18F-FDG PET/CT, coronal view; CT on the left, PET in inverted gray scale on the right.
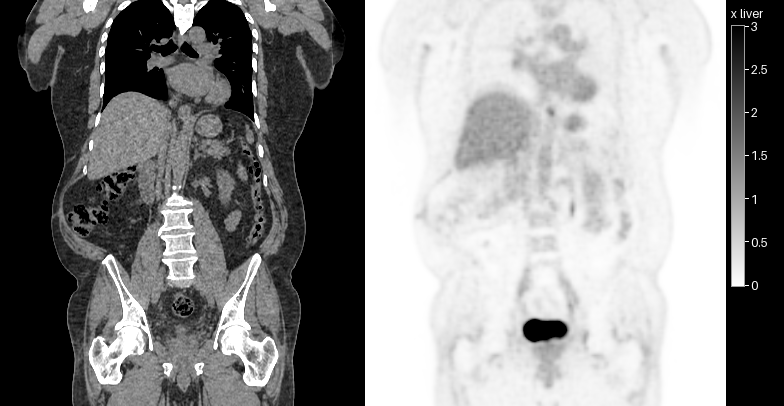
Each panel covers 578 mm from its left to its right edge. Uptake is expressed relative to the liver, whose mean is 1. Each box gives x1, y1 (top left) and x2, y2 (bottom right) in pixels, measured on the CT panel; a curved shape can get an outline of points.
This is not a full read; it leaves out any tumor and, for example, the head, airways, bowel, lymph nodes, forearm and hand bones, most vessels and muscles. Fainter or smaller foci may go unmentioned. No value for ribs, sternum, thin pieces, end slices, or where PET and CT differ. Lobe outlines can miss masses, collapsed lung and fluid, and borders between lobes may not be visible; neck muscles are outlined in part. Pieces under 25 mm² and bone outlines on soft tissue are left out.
The plane lies in the middle of the trunk.
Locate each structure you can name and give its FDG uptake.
[{"structure": "left adrenal gland", "location": "x1=192 y1=150 x2=203 y2=163"}, {"structure": "urinary bladder", "location": "x1=176 y1=327 x2=183 y2=330"}, {"structure": "left kidney", "location": "x1=217 y1=174 x2=233 y2=204"}, {"structure": "liver", "location": "x1=87 y1=94 x2=163 y2=181 and x1=169 y1=125 x2=172 y2=131", "uptake": "here 1.0 times the whole liver's mean"}, {"structure": "left lower lobe", "location": "outline 229,103 239,104 251,111 252,121 243,113 229,109 225,106"}, {"structure": "right lower lobe", "location": "x1=103 y1=72 x2=165 y2=109", "uptake": "mean uptake 0.3 times the liver's"}, {"structure": "right middle lobe", "location": "x1=105 y1=62 x2=156 y2=78", "uptake": "mean uptake 0.2 times the liver's"}, {"structure": "left upper lobe", "location": "x1=192 y1=0 x2=251 y2=110", "uptake": "mean uptake 0.2 times the liver's"}, {"structure": "right upper lobe", "location": "x1=105 y1=0 x2=174 y2=63", "uptake": "mean uptake 0.2 times the liver's"}, {"structure": "pancreas", "location": "x1=201 y1=141 x2=228 y2=159 and x1=153 y1=166 x2=155 y2=170", "uptake": "mean uptake 0.5 times the liver's"}, {"structure": "spleen", "location": "x1=246 y1=130 x2=252 y2=144"}, {"structure": "stomach", "location": "x1=194 y1=116 x2=221 y2=138", "uptake": "mean uptake 0.8 times the liver's"}, {"structure": "myocardium", "location": "x1=205 y1=79 x2=231 y2=103", "uptake": "mean uptake 1.1 times the liver's"}, {"structure": "left atrium", "location": "x1=170 y1=63 x2=212 y2=94", "uptake": "mean uptake 0.9 times the liver's"}, {"structure": "aorta", "location": "x1=171 y1=129 x2=190 y2=185 and x1=189 y1=28 x2=204 y2=43", "uptake": "mean uptake 0.8 times the liver's"}, {"structure": "left iliac vein", "location": "x1=192 y1=273 x2=214 y2=307", "uptake": "mean uptake 0.7 times the liver's"}, {"structure": "right iliac vein", "location": "x1=152 y1=265 x2=165 y2=304", "uptake": "mean uptake 0.8 times the liver's"}, {"structure": "inferior vena cava", "location": "outline 173,95 179,95 179,102 170,111 168,146 164,154 162,178 160,180 161,197 157,200 157,144 164,124 164,108 169,105", "uptake": "mean uptake 0.9 times the liver's"}, {"structure": "portal and splenic vein", "location": "x1=198 y1=145 x2=203 y2=150"}, {"structure": "pulmonary artery", "location": "x1=152 y1=57 x2=172 y2=65 and x1=197 y1=44 x2=210 y2=55", "uptake": "mean uptake 0.8 times the liver's"}, {"structure": "left gluteus medius", "location": "x1=255 y1=264 x2=278 y2=333", "uptake": "mean uptake 0.2 times the liver's"}, {"structure": "right gluteus medius", "location": "x1=86 y1=268 x2=109 y2=341", "uptake": "mean uptake 0.2 times the liver's"}, {"structure": "left gluteus minimus", "location": "x1=245 y1=286 x2=261 y2=335", "uptake": "mean uptake 0.2 times the liver's"}, {"structure": "right gluteus minimus", "location": "x1=99 y1=281 x2=121 y2=336", "uptake": "mean uptake 0.2 times the liver's"}, {"structure": "left iliopsoas", "location": "x1=192 y1=202 x2=247 y2=304", "uptake": "mean uptake 0.1 times the liver's"}, {"structure": "right iliopsoas", "location": "x1=117 y1=224 x2=161 y2=307", "uptake": "mean uptake 0.1 times the liver's"}, {"structure": "left ilium and acetabulum", "location": "outline 255,254 258,254 261,260 251,280 243,308 243,320 250,325 250,329 240,330 237,327 233,327 224,334 219,348 214,348 216,331 221,321 224,305 242,285", "uptake": "mean uptake 0.2 times the liver's"}, {"structure": "left inferior pubic (ischiopubic) ramus", "location": "x1=194 y1=362 x2=203 y2=374"}, {"structure": "left acetabulum and ischium", "location": "x1=222 y1=346 x2=228 y2=354"}, {"structure": "right ilium and acetabulum", "location": "outline 107,255 113,256 122,282 144,312 146,324 150,331 151,349 136,330 119,330 115,327 117,322 122,320 123,308 114,278 110,276 108,268 103,263", "uptake": "mean uptake 0.2 times the liver's"}, {"structure": "right inferior pubic (ischiopubic) ramus", "location": "x1=163 y1=362 x2=172 y2=376"}, {"structure": "left femur", "location": "x1=222 y1=325 x2=277 y2=386", "uptake": "mean uptake 0.2 times the liver's"}, {"structure": "right femur", "location": "x1=89 y1=327 x2=144 y2=384", "uptake": "mean uptake 0.2 times the liver's"}, {"structure": "left scapula", "location": "x1=264 y1=0 x2=274 y2=11"}, {"structure": "right scapula", "location": "x1=83 y1=0 x2=97 y2=12", "uptake": "mean uptake 0.3 times the liver's"}, {"structure": "vertebrae (parts of six levels)", "location": "x1=171 y1=0 x2=192 y2=24 and x1=176 y1=23 x2=190 y2=33 and x1=167 y1=193 x2=185 y2=204 and x1=163 y1=210 x2=189 y2=229 and x1=163 y1=233 x2=194 y2=254 and x1=167 y1=256 x2=195 y2=279", "uptake": "mean uptake 0.4 times the liver's"}, {"structure": "right ribs", "location": "x1=163 y1=0 x2=172 y2=9 and x1=118 y1=1 x2=128 y2=9 and x1=106 y1=19 x2=112 y2=27 and x1=102 y1=32 x2=106 y2=42 and x1=99 y1=47 x2=103 y2=56 and x1=100 y1=63 x2=103 y2=72 and x1=100 y1=84 x2=103 y2=96 and x1=96 y1=113 x2=99 y2=125 and x1=89 y1=141 x2=92 y2=150 and x1=83 y1=167 x2=85 y2=173"}, {"structure": "left ribs", "location": "x1=229 y1=0 x2=240 y2=3 and x1=195 y1=1 x2=205 y2=9 and x1=245 y1=13 x2=252 y2=22 and x1=252 y1=29 x2=257 y2=39 and x1=252 y1=44 x2=257 y2=53 and x1=252 y1=59 x2=256 y2=71 and x1=252 y1=81 x2=255 y2=96 and x1=254 y1=114 x2=258 y2=127 and x1=259 y1=145 x2=262 y2=156 and x1=263 y1=174 x2=267 y2=185"}]
On PET there is increased uptake at x1=158 y1=320 x2=202 y2=342, in or next to the urinary bladder (peak above 3 times the liver's mean, the top of the scale). The bladder's uptake reaches beyond its CT outline.